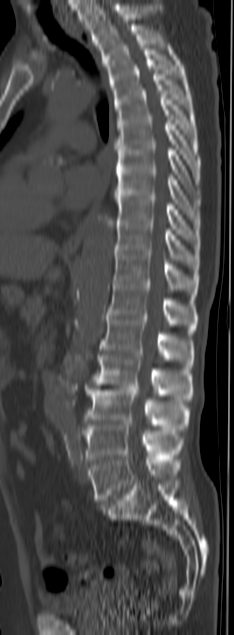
CT, side view through the middle of the spine, bone window.
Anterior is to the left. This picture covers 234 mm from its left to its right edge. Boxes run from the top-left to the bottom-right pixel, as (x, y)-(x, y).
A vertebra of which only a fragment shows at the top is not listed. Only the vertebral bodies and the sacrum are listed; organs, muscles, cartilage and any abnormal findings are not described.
The C7 vertebra is at (74, 0)-(95, 19) (only partly shown). The T1 vertebra is at (87, 14)-(109, 36). T2 at (98, 34)-(122, 56). T3 at (108, 55)-(135, 79). T4 at (111, 75)-(142, 99). The T5 vertebra is at (115, 99)-(149, 119). T6: (118, 120)-(152, 144). T7: (118, 145)-(153, 169). T8: (118, 170)-(155, 194). The T9 vertebra is at (118, 195)-(153, 224). The T10 vertebra is at (116, 225)-(151, 254). T11: (113, 255)-(149, 289). The T12 vertebra is at (109, 290)-(146, 319). L1 at (102, 320)-(143, 354). L2 at (96, 355)-(139, 389). The L3 vertebra is at (88, 390)-(134, 424). L4 at (87, 425)-(128, 459). L5 at (87, 460)-(131, 499). Sacrum and coccyx: (103, 480)-(207, 624).